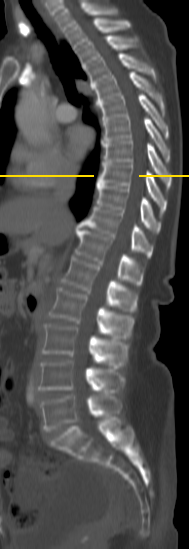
The yellow line on this side view shows where the following axial slice lies.
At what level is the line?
The slice is at T9.
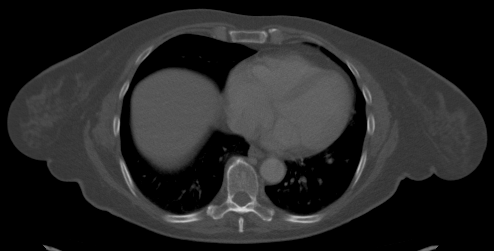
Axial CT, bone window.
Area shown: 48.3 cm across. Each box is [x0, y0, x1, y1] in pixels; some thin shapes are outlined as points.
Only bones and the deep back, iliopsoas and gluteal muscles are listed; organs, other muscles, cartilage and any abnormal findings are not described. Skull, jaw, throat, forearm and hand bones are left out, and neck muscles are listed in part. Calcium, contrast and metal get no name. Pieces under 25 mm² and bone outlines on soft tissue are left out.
The part of T8 is at [239, 217, 242, 232]. The T9 vertebra is at [211, 159, 272, 221]. The left 5th rib is at [346, 62, 359, 76]. Left 6th rib: [362, 86, 370, 104]. The left 7th rib is at [368, 114, 373, 135]. Left 8th rib at [353, 152, 365, 187]. The left 9th rib is at [282, 215, 321, 222]. The right 5th rib is at [136, 46, 151, 64]. Right 6th rib: [119, 82, 128, 98]. Right 7th rib at [114, 117, 119, 136]. Right 8th rib at [120, 160, 136, 196]. The right 9th rib is at outline 210,205 216,205 209,215 200,213 201,218 195,221 174,222 165,218 165,216 187,216 188,214 203,212. Sternum at [229, 30, 266, 42]. Left deep back muscles at [246, 216, 282, 230]. Right deep back muscles: [203, 214, 236, 228].